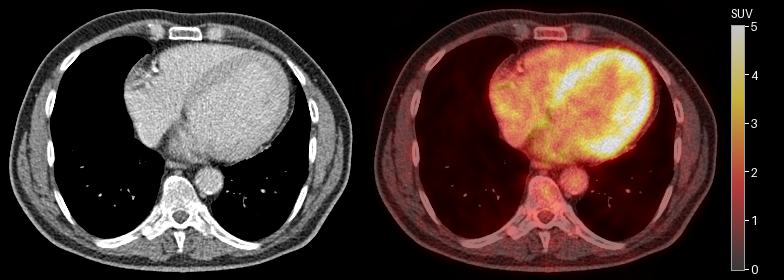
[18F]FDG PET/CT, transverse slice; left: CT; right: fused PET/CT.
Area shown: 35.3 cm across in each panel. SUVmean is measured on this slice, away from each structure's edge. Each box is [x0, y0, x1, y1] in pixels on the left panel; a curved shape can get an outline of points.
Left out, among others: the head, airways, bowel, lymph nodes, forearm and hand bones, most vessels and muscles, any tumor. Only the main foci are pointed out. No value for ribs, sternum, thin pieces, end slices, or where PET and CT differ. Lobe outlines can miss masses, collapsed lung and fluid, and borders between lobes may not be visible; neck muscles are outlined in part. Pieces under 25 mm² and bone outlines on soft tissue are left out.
Chest.
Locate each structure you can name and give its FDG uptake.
The left lower lobe is at [212, 111, 310, 239], SUVmean 0.5. Right lower lobe [50, 88, 162, 238]: SUVmean 0.5. Right middle lobe, [58, 37, 151, 97], SUVmean 0.4. The left upper lobe is at [294, 78, 308, 111]. The myocardium is at outline 249,52 262,52 279,63 288,82 288,108 268,141 246,156 227,159 218,156 217,149 233,148 246,142 266,125 277,108 278,82 271,66 262,61 243,65 216,93 197,102 191,114 187,110 187,100 217,69, SUVmean 4.2. Left atrium, [172, 118, 214, 153], SUVmean 2.5. The right atrium is at [124, 69, 183, 142], SUVmean 2.5. The left ventricle is at [192, 62, 277, 148], SUVmean 3.0. Right ventricle, [158, 43, 251, 101], SUVmean 2.7. Aorta, [195, 168, 223, 193], SUVmean 2.1. Inferior vena cava: [138, 132, 157, 145]. Left deep back muscles [184, 232, 226, 256]: SUVmean 0.7. The right deep back muscles are at [132, 234, 174, 254], SUVmean 0.7. The sternum is at [169, 27, 201, 39]. Vertebrae (parts of two levels), [147, 175, 208, 238] and [174, 231, 183, 247], SUVmean 1.8. The right ribs are at [61, 52, 77, 70] and [46, 92, 54, 116] and [47, 142, 54, 165] and [55, 192, 72, 224] and outline 156,207 159,215 144,234 114,247 98,244 133,231. Left ribs at [287, 62, 305, 84] and [309, 100, 317, 122] and [309, 138, 314, 162] and [289, 188, 306, 221] and outline 203,205 224,231 243,242 254,245 256,243 256,247 237,247 214,235 200,213.